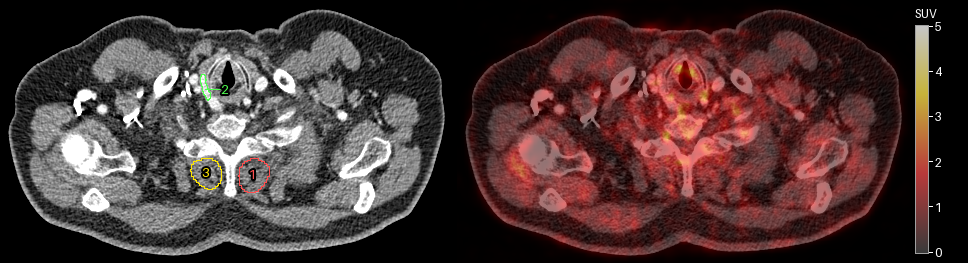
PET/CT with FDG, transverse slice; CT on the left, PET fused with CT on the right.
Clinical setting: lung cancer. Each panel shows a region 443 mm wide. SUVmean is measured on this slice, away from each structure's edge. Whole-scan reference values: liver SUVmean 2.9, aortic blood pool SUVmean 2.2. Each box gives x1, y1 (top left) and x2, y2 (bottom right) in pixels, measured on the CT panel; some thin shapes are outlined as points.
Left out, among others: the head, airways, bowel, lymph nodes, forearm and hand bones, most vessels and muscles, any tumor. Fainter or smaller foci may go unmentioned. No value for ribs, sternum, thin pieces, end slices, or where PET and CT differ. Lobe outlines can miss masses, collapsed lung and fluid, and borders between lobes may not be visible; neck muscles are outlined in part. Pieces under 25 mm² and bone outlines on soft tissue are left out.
Lower neck and top of the chest.
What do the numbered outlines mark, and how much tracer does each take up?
1: left paraspinal muscles, mean SUV 1.2
2: right lobe of the thyroid
3: right paraspinal muscles, mean SUV 1.2
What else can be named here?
Left clavicle: x1=274 y1=70 x2=296 y2=94; mean SUV 0.9
Right clavicle: x1=153 y1=68 x2=176 y2=100; mean SUV 1.0
Right humerus: x1=60 y1=130 x2=92 y2=170; mean SUV 0.9
Left scapula: x1=338 y1=137 x2=390 y2=212; mean SUV 1.0
Right scapula: x1=77 y1=140 x2=134 y2=177 and x1=82 y1=188 x2=108 y2=210; mean SUV 0.8
Vertebrae (parts of two levels): x1=206 y1=115 x2=244 y2=137 and outline 200,138 215,141 221,153 228,157 237,153 245,138 264,141 271,150 239,158 233,169 236,191 233,196 228,196 225,194 226,166 216,151 196,157 183,153 186,143; mean SUV 1.8
Right rib: x1=178 y1=141 x2=184 y2=148
Left rib: x1=276 y1=127 x2=300 y2=145